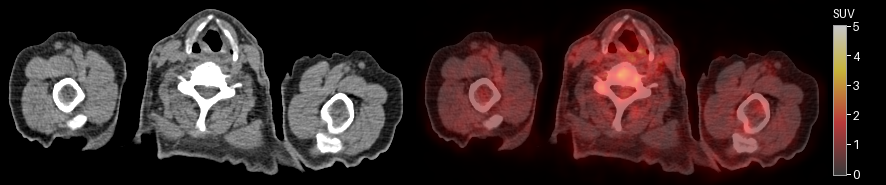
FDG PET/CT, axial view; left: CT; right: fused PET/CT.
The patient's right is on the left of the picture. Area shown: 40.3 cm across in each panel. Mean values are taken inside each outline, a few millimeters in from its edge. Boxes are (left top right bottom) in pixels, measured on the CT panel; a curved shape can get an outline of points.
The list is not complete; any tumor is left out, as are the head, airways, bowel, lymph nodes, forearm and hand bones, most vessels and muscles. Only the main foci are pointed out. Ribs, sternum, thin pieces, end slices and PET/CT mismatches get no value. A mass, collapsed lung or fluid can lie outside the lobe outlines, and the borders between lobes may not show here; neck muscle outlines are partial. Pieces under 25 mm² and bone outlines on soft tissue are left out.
The slice passes through the middle of the neck.
Left paraspinal muscles (part), (211 106 231 131), mean SUV 1.2. Right paraspinal muscles (part) (171 101 193 125): mean SUV 0.9. Left humerus (321 93 353 135): mean SUV 1.1. The right humerus is at (53 78 83 112), mean SUV 1.1. Left scapula, (317 133 340 152), mean SUV 0.9. The right scapula is at (68 115 85 129). Cervical vertebra, outline 198,66 217,67 223,75 228,75 224,78 228,87 240,84 234,87 233,94 221,97 208,107 204,129 198,123 200,104 193,95 178,88 181,82 178,76 190,81, mean SUV 2.0.